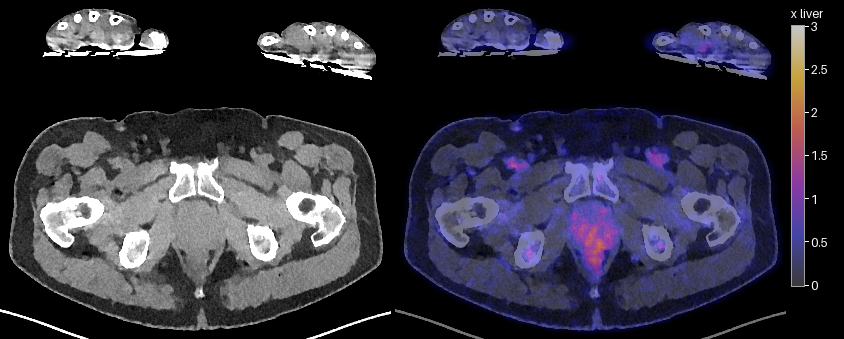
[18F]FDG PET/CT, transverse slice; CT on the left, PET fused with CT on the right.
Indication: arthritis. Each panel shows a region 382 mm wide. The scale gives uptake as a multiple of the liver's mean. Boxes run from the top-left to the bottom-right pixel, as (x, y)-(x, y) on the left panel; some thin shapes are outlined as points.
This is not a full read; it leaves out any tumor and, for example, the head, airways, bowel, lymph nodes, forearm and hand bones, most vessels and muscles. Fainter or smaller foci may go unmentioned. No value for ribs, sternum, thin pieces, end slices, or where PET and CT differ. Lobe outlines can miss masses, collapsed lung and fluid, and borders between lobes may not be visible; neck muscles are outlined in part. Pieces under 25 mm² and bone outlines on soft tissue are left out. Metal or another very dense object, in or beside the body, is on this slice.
The slice passes through the pelvis.
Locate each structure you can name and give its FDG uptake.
On this slice:
Left gluteus maximus: (223, 235)-(356, 308); about 0.2 x liver
Right gluteus maximus: outline (42, 244) (68, 258) (101, 262) (123, 275) (162, 285) (175, 296) (175, 303) (167, 309) (128, 303) (60, 280) (40, 263) (37, 248); about 0.2 x liver
Left iliopsoas muscle: (283, 161)-(309, 186); about 0.2 x liver
Right iliopsoas muscle: (82, 168)-(105, 191); about 0.2 x liver
Left ischium: (247, 224)-(277, 260); about 0.5 x liver
Left pelvic bone: (197, 160)-(223, 203); about 0.6 x liver
Right ischium: (120, 230)-(148, 268); about 0.6 x liver
Right pelvic bone: (168, 161)-(194, 202); about 0.5 x liver
Coccyx or lowest sacrum: (195, 289)-(202, 297)
Left femur: (286, 191)-(345, 245); about 0.2 x liver
Right femur: (40, 197)-(104, 246); about 0.2 x liver